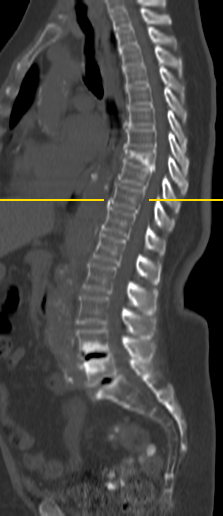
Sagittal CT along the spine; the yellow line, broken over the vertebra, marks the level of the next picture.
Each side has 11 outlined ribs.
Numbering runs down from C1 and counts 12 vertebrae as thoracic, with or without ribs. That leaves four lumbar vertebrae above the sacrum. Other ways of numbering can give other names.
The slice is at T10.
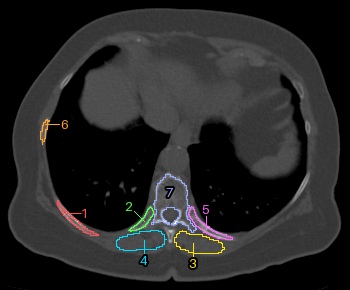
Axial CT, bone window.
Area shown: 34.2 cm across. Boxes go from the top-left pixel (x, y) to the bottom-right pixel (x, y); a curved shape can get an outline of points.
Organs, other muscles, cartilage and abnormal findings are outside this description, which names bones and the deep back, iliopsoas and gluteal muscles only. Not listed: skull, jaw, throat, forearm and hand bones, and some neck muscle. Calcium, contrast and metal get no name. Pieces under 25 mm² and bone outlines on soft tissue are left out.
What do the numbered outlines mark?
1: right 9th rib
2: right 10th rib
3: left deep back muscles
4: right deep back muscles
5: left 10th rib
6: right 8th rib
7: T10 vertebra
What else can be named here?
Part of T9: (163, 226) to (175, 242)
Left 7th rib: (293, 82) to (303, 98)
Left 8th rib: (305, 122) to (309, 135)
Left 9th rib: (290, 173) to (309, 204)
Right 7th rib: (60, 74) to (72, 89)